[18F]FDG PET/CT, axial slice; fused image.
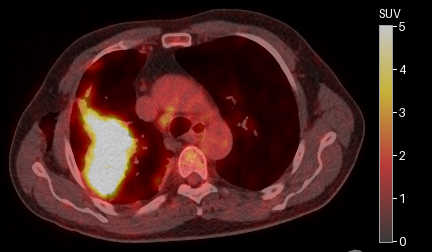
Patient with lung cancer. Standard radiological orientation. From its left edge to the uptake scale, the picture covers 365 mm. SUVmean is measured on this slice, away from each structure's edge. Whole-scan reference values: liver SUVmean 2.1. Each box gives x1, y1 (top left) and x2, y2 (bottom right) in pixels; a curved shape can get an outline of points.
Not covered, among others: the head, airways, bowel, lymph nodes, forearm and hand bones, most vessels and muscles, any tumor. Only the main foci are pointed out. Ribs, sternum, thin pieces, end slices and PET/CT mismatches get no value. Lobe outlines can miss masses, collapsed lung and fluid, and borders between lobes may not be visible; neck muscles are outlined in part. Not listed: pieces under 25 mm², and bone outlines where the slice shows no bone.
The slice passes through the chest.
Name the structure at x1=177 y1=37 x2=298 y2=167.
Upper lobe of the left lung, mean SUV 0.5, well below the liver.
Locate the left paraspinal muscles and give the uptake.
At x1=203 y1=194 x2=233 y2=213; mean SUV 0.7.
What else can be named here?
Lower lobe of the left lung: x1=217 y1=157 x2=284 y2=189; mean SUV 0.6, well below the liver
Aorta: x1=154 y1=76 x2=231 y2=159; mean SUV 1.7, below the liver
Right ribs: x1=92 y1=42 x2=122 y2=62 and x1=66 y1=142 x2=85 y2=189 and x1=139 y1=195 x2=165 y2=212 and x1=94 y1=199 x2=116 y2=215
Left scapula: outline 329,132 333,132 335,138 320,153 319,171 299,192 290,196 282,208 275,208 289,194 299,190 315,172 319,165 317,154 320,142
Upper lobe of the right lung: outline 129,50 144,54 144,62 130,80 134,96 131,109 137,119 157,131 162,151 170,151 171,155 158,160 162,165 152,178 151,185 156,189 152,195 122,201 125,183 134,165 139,163 138,156 148,148 142,139 145,135 142,132 139,137 135,132 131,125 135,119 127,120 119,113 93,104 92,81 79,94 79,86 86,71 98,67 97,60 106,54 and x1=71 y1=121 x2=83 y2=164; mean SUV 0.6, well below the liver
Vertebra: x1=179 y1=146 x2=207 y2=178 and x1=177 y1=183 x2=218 y2=201; mean SUV 2.0
Right paraspinal muscles: x1=159 y1=197 x2=193 y2=218; mean SUV 0.9
Left ribs: outline 240,34 250,34 272,46 292,76 296,89 291,85 282,66 272,53 253,39 and x1=293 y1=143 x2=302 y2=172 and x1=262 y1=185 x2=282 y2=198
Right scapula: outline 36,162 45,170 57,196 79,208 89,208 103,216 106,221 58,199 52,193 47,179 33,170 32,166
Sternum: x1=162 y1=32 x2=190 y2=47
An area of increased uptake lies in the right lung field, in or next to the upper lobe of the right lung, covering x1=80 y1=99 x2=135 y2=197; peak above the display maximum of SUV 5.